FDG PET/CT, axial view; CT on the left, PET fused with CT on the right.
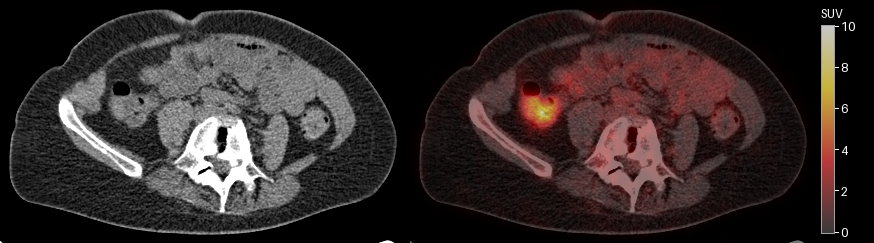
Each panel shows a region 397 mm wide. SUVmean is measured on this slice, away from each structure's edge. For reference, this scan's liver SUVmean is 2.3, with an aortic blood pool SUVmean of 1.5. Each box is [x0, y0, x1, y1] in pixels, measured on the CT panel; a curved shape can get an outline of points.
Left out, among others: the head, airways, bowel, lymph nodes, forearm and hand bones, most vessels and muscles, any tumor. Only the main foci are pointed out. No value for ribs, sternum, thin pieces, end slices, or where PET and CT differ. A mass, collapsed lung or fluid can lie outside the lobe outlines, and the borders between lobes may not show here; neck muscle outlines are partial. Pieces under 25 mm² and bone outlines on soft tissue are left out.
Lower abdomen, at the iliac crests.
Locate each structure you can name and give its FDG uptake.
The liver is at [112, 103, 125, 118]. Left common iliac artery: [224, 102, 235, 110]. Right iliac artery at [204, 91, 229, 105]. Right iliac vein: [193, 105, 214, 119]. Left paraspinal muscles, [230, 177, 295, 215], mean SUV 0.6. The right paraspinal muscles are at [147, 171, 215, 208], mean SUV 0.7. Right gluteus medius, outline 65,131 71,131 109,157 117,168 107,167 85,155 67,138, mean SUV 0.6. The left psoas muscle is at [261, 116, 286, 167], mean SUV 0.7. The right psoas muscle is at [156, 100, 191, 148], mean SUV 0.8. Right iliacus muscle at [116, 146, 132, 155]. The right iliac bone is at outline 64,96 68,97 85,128 105,145 141,166 140,178 127,175 103,151 62,122 59,100, mean SUV 1.3. Vertebrae (parts of two levels) [175, 117, 220, 178] and outline 238,122 245,128 252,164 271,181 256,176 250,190 248,182 235,179 228,188 221,212 221,196 216,189 195,179 209,169 221,183 233,168 244,162 241,158 226,159 218,155 226,150 229,129 235,128: mean SUV 1.6.
There is also increased uptake at [116, 96, 146, 123] (SUV up to 9.0 here).